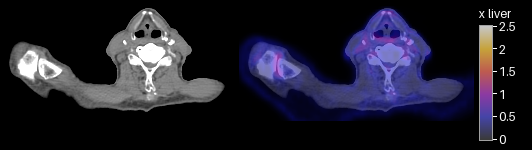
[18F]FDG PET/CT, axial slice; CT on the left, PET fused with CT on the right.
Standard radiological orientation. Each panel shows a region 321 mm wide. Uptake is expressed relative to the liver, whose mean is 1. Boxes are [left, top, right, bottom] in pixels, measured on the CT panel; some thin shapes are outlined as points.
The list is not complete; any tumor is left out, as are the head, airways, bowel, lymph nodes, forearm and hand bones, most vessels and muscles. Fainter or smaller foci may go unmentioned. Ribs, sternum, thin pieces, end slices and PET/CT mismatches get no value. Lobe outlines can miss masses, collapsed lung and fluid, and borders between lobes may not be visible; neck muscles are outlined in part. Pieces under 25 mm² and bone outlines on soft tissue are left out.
Middle of the neck.
The left deep back muscles (part) are at [157, 81, 164, 89]. The right deep back muscles (part) are at [132, 84, 137, 88]. The right clavicle is at [38, 59, 61, 77], mean uptake 0.5 times the liver's. The right scapula is at [18, 51, 38, 79], mean uptake 0.5 times the liver's. Cervical vertebrae (parts of two levels), [139, 44, 162, 60] and outline 138,47 146,59 142,59 141,62 147,69 155,67 163,58 171,57 168,65 161,63 152,72 153,88 149,91 146,90 145,70 140,64 130,63 128,57 132,54 139,58 139,53 136,51 and [154, 50, 164, 62], mean uptake 0.4 times the liver's.